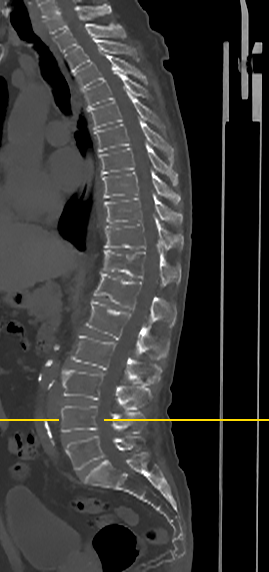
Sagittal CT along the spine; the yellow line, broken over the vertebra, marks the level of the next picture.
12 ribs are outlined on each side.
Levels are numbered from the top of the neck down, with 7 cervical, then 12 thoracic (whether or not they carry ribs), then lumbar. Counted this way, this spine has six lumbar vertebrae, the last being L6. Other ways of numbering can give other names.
Level: L5.
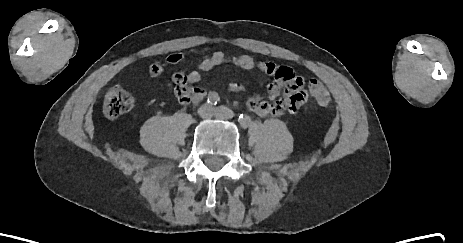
Transverse CT slice, soft-tissue window.
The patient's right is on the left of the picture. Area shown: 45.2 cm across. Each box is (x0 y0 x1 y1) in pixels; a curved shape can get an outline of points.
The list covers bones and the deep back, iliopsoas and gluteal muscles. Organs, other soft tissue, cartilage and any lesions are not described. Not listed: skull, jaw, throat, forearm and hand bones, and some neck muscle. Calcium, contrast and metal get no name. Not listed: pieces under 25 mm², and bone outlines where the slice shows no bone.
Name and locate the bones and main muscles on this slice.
Anatomy:
- L5 vertebra: (180 122 248 208)
- Left deep back muscles: (219 177 284 223)
- Right deep back muscles: (141 172 204 222)
- Left psoas: (247 120 289 162)
- Right psoas: (142 113 189 155)